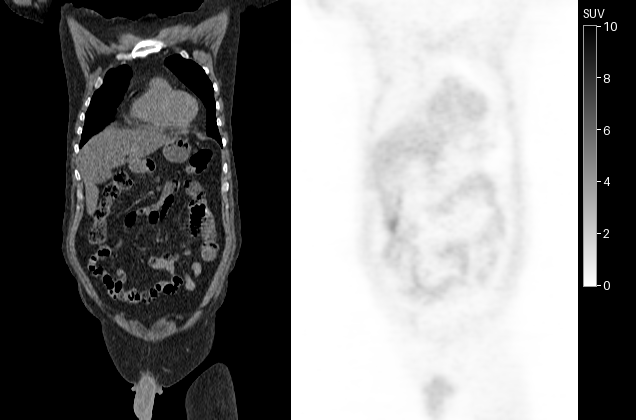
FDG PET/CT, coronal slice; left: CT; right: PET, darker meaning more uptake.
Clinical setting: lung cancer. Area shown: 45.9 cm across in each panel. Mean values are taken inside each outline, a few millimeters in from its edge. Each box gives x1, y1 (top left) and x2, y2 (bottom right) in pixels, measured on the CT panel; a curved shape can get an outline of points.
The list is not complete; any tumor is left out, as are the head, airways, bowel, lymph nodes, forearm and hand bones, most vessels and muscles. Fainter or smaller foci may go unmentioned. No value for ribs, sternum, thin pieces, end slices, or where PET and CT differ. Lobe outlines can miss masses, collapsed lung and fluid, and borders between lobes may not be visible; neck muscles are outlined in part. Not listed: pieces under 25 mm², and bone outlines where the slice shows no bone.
The plane lies in the front part of the trunk.
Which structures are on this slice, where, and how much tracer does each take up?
On this slice:
- Gallbladder: x1=98 y1=171 x2=111 y2=183
- Liver: x1=79 y1=126 x2=173 y2=215; mean SUV 1.6
- Lower lobe of the right lung: x1=79 y1=139 x2=86 y2=145 and x1=101 y1=124 x2=106 y2=128
- Middle lobe of the right lung: x1=81 y1=84 x2=127 y2=138; mean SUV 0.4
- Upper lobe of the left lung: outline 176,54 181,56 183,60 194,62 202,69 212,84 214,119 220,143 213,136 210,136 206,130 207,111 203,101 166,66 166,58; mean SUV 0.3
- Upper lobe of the right lung: x1=99 y1=66 x2=131 y2=89
- Stomach with its contents: x1=162 y1=137 x2=190 y2=162 and x1=130 y1=159 x2=151 y2=171; mean SUV 0.8
- Heart muscle: x1=162 y1=90 x2=198 y2=128; mean SUV 1.3
- Left ventricle: x1=171 y1=96 x2=193 y2=123; mean SUV 1.6
- Right ventricle: x1=131 y1=77 x2=172 y2=128; mean SUV 1.5
- Sternum: x1=131 y1=41 x2=160 y2=57
- Right ribs: x1=95 y1=79 x2=98 y2=87 and x1=85 y1=97 x2=89 y2=106 and x1=80 y1=112 x2=83 y2=119 and x1=77 y1=127 x2=81 y2=132 and x1=75 y1=144 x2=78 y2=151 and x1=75 y1=169 x2=78 y2=179
- Left ribs: x1=180 y1=51 x2=187 y2=57 and x1=203 y1=67 x2=208 y2=74 and x1=213 y1=82 x2=217 y2=91 and x1=215 y1=101 x2=218 y2=108 and x1=216 y1=118 x2=220 y2=125 and x1=222 y1=137 x2=224 y2=145 and x1=224 y1=163 x2=226 y2=171 and x1=225 y1=182 x2=228 y2=186